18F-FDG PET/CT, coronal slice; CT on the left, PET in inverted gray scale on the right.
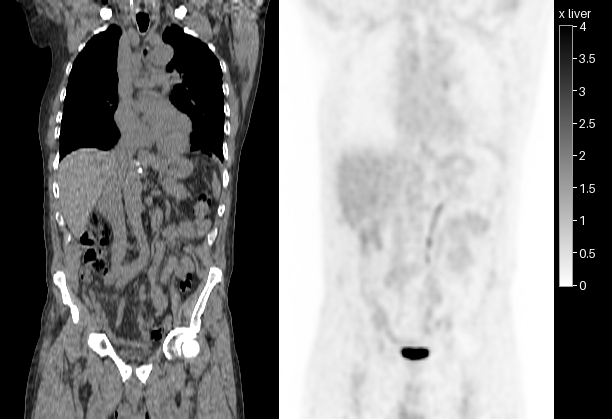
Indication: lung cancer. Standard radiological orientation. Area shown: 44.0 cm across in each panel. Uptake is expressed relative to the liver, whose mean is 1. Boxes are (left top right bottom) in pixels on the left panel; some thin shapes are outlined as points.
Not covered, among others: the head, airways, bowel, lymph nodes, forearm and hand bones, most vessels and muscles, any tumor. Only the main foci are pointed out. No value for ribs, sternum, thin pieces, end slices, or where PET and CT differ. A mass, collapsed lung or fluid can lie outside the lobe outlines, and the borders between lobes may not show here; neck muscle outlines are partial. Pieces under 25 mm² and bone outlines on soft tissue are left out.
The plane lies in the middle of the trunk.
Outlined structures:
- Urinary bladder: (120 344 150 359); peak over 4 x liver, where the scale ends
- Liver: (58 150 128 237); here 1.1 times the whole liver's mean
- Right lower lobe: (59 109 118 158); mean uptake 0.3 times the liver's
- Right middle lobe: (63 84 117 121); mean uptake 0.3 times the liver's
- Left upper lobe: (162 25 224 152); mean uptake 0.2 times the liver's
- Right upper lobe: (68 25 120 87); mean uptake 0.2 times the liver's
- Pancreas: (162 178 188 199); mean uptake 0.7 times the liver's
- Spleen: (212 172 219 196)
- Stomach: (150 156 192 177); mean uptake 0.7 times the liver's
- Left thyroid lobe: (151 13 153 21)
- Right thyroid lobe: (131 13 134 21)
- Myocardium: outline 174,113 183,113 190,122 190,140 186,149 182,149 181,152 162,152 154,143 154,138 164,147 177,147 182,137 183,125; mean uptake 0.5 times the liver's
- Left atrium: (139 94 172 133); mean uptake 0.8 times the liver's
- Right atrium: (113 100 148 146); mean uptake 0.8 times the liver's
- Left ventricle: (155 116 182 146); mean uptake 0.8 times the liver's
- Aorta: (124 163 148 268) and (149 44 172 65); mean uptake 0.8 times the liver's
- Left common iliac artery: (120 272 135 284)
- Left iliac artery: (166 316 171 321)
- Right iliac artery: (105 266 128 284); mean uptake 1.0 times the liver's
- Right external iliac artery: (93 313 98 318)
- Left external iliac vein: (163 319 171 330)
- Right iliac or femoral vein: (96 319 101 330)
- Inferior vena cava: (103 175 126 265) and (115 138 134 165); mean uptake 0.8 times the liver's
- Pulmonary artery: (134 72 167 87); mean uptake 0.8 times the liver's
- Left gluteus medius: (214 310 220 324)
- Left gluteus minimus: (203 291 218 334); mean uptake 0.2 times the liver's
- Left iliopsoas: (170 281 205 327) and (190 356 206 377); mean uptake 0.2 times the liver's
- Right iliopsoas: (64 294 93 362); mean uptake 0.4 times the liver's
- Left ilium, acetabulum and superior pubic ramus: outline 212,266 215,269 219,269 221,277 220,280 215,281 208,294 204,309 200,313 199,330 196,330 195,334 187,335 180,355 172,355 171,359 167,359 167,356 162,352 167,335 170,334 170,331 174,331 175,328 190,327 195,306 205,290; mean uptake 0.4 times the liver's
- Left pubic bone: (136 366 151 384); mean uptake 0.4 times the liver's
- Right acetabulum and pubic bone: outline 90,335 104,335 118,359 125,366 129,366 131,374 125,380 123,380 120,369 111,355 100,355 99,352 89,346; mean uptake 0.6 times the liver's
- Right ilium: outline 56,272 63,272 65,287 71,305 75,306 77,310 77,321 73,321 71,306 68,302 63,302 60,288 53,280 53,275; mean uptake 0.6 times the liver's
- Left clavicle: (175 6 186 18)
- Right clavicle: (101 9 111 18)
- Left femur: (182 341 199 359)
- Right ribs: (94 28 105 33) and (79 44 84 49) and (67 63 71 74) and (61 91 65 102) and (56 113 61 121) and (55 128 59 140) and (54 153 58 168) and (53 184 58 196) and (56 213 63 224)
- Left ribs: (184 28 198 37) and (208 44 214 52) and (220 63 225 71) and (222 84 228 96) and (224 106 229 115) and (225 125 229 133) and (223 144 226 158) and (224 172 227 183) and (219 206 224 215)